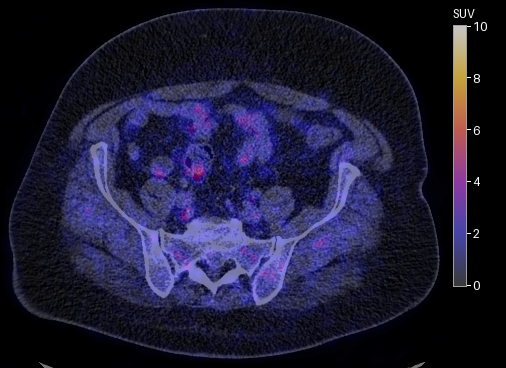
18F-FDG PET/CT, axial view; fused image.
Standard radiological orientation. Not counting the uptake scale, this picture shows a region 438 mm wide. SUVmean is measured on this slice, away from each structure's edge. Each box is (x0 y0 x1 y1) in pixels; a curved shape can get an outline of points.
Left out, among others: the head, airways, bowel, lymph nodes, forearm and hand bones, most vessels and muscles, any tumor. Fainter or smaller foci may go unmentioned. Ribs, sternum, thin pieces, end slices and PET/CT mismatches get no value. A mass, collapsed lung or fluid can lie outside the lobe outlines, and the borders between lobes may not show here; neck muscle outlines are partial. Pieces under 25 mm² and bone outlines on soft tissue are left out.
Pelvic level.
On this slice:
- Left iliac artery: (251 188 261 196)
- Right iliac artery: (179 179 187 187)
- Left iliac vein: (242 205 261 221); SUVmean about 2.3
- Right iliac vein: (176 191 190 207)
- Left deep back muscles: (217 284 247 309); SUVmean about 1.2
- Right deep back muscles: (176 282 206 306); SUVmean about 1.0
- Left gluteus maximus: (282 262 360 306); SUVmean about 0.9
- Right gluteus maximus: (68 243 147 303); SUVmean about 0.8
- Left gluteus medius: (290 182 380 275); SUVmean about 1.5
- Right gluteus medius: (62 173 142 267); SUVmean about 1.4
- Right gluteus minimus: (87 163 93 182)
- Left iliopsoas: (259 174 336 233); SUVmean about 1.2
- Right iliopsoas: (108 171 175 226); SUVmean about 1.0
- Left ilium: outline 342,160 358,170 347,190 343,207 295,243 278,292 266,303 257,304 253,282 260,268 273,255 277,237 296,236 330,212 336,202 337,176; SUVmean about 1.9
- Right ilium: outline 97,142 106,142 107,184 119,207 145,227 158,231 158,246 173,276 172,287 166,296 154,292 148,284 140,234 111,206 99,189 91,156 91,145; SUVmean about 1.6
- Sacrum: (160 220 275 293); SUVmean about 1.8
Further areas of uptake in the abdomen or pelvis: (193 169 202 177); peak SUV 5.1 in this picture.